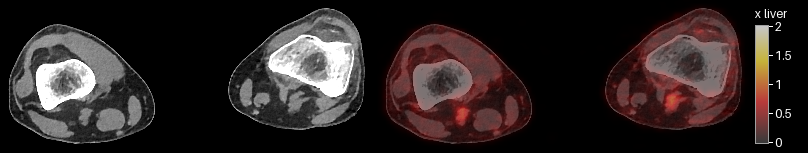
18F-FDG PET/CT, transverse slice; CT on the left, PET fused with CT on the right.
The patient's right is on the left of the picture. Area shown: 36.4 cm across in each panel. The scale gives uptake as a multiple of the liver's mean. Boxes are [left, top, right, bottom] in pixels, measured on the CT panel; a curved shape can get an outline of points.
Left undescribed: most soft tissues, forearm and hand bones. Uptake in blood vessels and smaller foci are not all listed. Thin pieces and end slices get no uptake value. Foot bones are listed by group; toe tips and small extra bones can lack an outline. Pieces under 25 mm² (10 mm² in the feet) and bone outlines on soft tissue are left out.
The slice passes through the thighs.
On this slice:
Left femur: [269, 33, 354, 97]; mean uptake 0.1 times the liver's
Right femur: [35, 58, 96, 109]; mean uptake 0.1 times the liver's